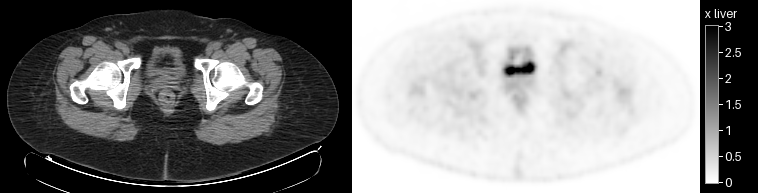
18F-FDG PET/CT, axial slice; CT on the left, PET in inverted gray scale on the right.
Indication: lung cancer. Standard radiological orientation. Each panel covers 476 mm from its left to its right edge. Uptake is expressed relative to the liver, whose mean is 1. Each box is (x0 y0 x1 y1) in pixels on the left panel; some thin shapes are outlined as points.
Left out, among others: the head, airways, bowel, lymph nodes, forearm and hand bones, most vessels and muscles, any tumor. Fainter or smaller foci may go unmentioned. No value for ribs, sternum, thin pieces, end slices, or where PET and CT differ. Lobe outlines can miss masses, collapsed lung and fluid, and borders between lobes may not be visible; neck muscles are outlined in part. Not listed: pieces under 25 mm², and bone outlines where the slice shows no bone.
Pelvic level.
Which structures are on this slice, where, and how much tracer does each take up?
The bladder is at (147 48 185 79), peak above the display maximum of 3 x liver. Left external iliac or femoral artery: (213 42 221 49). Right femoral artery: (115 42 122 48). Left external iliac or femoral vein at (205 46 213 54). Right femoral vein: (121 45 128 54). Left gluteus maximus, (198 100 275 143), about 0.2 x liver. The right gluteus maximus is at (59 102 135 140), about 0.3 x liver. Right gluteus medius (57 69 69 92): about 0.4 x liver. Left iliopsoas muscle (214 43 246 60): about 0.2 x liver. Right iliopsoas muscle, (92 42 117 58), about 0.3 x liver. Left acetabulum, superior pubic ramus and ischium, outline 198,59 218,62 209,71 208,78 213,86 215,85 227,94 210,110 206,107 207,94 203,73 195,66, about 0.5 x liver. Right acetabulum, superior pubic ramus and ischium, outline 134,58 139,59 139,65 129,74 123,107 117,108 107,93 124,81 124,74 117,62, about 0.5 x liver. The left femur is at (212 62 262 104), about 0.3 x liver. The right femur is at (70 62 120 103), about 0.4 x liver.
On PET there is increased uptake at (153 62 182 74), in or next to the bladder (peak above the display maximum of 3 x liver).